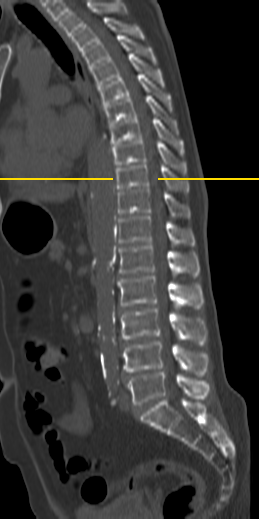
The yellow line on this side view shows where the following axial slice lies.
The slice is at T10.
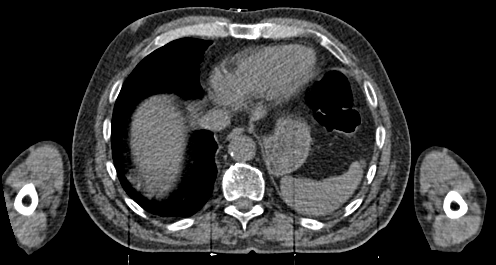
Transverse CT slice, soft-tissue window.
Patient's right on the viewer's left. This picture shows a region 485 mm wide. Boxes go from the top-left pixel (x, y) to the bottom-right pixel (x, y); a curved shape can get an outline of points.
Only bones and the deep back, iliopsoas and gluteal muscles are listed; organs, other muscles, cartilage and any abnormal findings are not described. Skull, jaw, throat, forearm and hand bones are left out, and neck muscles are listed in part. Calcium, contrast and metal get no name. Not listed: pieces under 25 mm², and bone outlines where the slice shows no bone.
T10 vertebra at (223, 164) to (263, 199) and (224, 207) to (262, 227). Left 5th rib at (321, 37) to (347, 62). Left 6th rib: (365, 84) to (376, 106). Left 7th rib at (377, 128) to (384, 147). Left 8th rib: (368, 165) to (374, 183). The left 9th rib is at (345, 199) to (360, 215). The left 10th rib is at (300, 219) to (322, 229). Right 6th rib: (109, 82) to (120, 101). The right 7th rib is at (103, 120) to (110, 141). The right 8th rib is at (107, 162) to (116, 179). The right 9th rib is at (126, 199) to (145, 216). Right 10th rib at (169, 219) to (193, 229). Sternum: (228, 24) to (260, 38). Left humerus: (444, 190) to (466, 218). The right humerus is at (15, 182) to (37, 215). Left deep back muscles at (249, 217) to (297, 241). Right deep back muscles at (189, 217) to (239, 240).